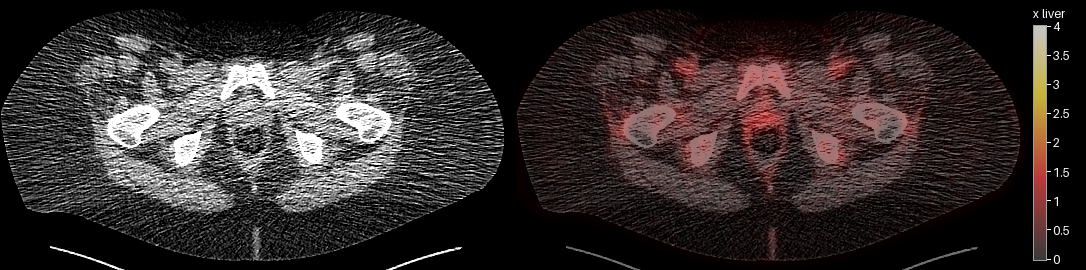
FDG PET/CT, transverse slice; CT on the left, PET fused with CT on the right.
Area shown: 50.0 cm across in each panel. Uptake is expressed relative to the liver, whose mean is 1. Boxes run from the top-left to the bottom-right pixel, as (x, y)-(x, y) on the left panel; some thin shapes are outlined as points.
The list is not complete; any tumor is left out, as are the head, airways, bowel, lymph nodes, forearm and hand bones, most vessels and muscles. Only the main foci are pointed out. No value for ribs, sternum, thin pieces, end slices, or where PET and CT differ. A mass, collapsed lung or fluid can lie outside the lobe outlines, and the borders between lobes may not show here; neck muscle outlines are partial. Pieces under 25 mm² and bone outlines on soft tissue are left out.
Pelvis.
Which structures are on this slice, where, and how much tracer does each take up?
Outlined structures:
Left gluteus maximus: (281, 140)-(396, 210); mean uptake 0.2 times the liver's
Right gluteus maximus: (100, 147)-(228, 210); mean uptake 0.2 times the liver's
Left iliopsoas: (337, 71)-(356, 95); mean uptake 0.3 times the liver's
Right iliopsoas: (143, 73)-(157, 99); mean uptake 0.2 times the liver's
Left ischium: (295, 130)-(322, 164); mean uptake 0.6 times the liver's
Left pubic bone: (248, 63)-(274, 98); mean uptake 0.8 times the liver's
Right ischium: (174, 131)-(200, 166); mean uptake 0.6 times the liver's
Right pubic bone: (218, 65)-(247, 99); mean uptake 0.8 times the liver's
Left femur: (335, 102)-(390, 142); mean uptake 0.3 times the liver's
Right femur: (108, 105)-(159, 147); mean uptake 0.4 times the liver's